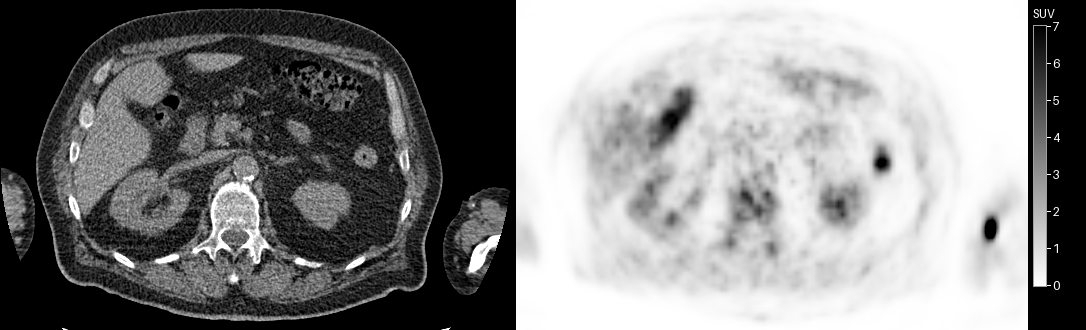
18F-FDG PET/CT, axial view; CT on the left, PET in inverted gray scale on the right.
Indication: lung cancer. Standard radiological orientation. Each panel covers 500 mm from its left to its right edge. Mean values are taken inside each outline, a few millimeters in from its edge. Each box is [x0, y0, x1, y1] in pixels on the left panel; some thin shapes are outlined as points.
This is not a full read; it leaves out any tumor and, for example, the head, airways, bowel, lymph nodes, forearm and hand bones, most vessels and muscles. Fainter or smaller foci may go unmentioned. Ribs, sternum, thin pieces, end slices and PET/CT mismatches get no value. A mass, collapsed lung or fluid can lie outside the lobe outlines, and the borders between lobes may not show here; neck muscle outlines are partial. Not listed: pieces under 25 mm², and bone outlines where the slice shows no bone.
The slice passes through the abdomen.
[{"structure": "left adrenal gland", "location": "[271, 155, 296, 165]"}, {"structure": "left kidney", "location": "[292, 181, 350, 228]", "uptake": "SUVmean about 3.2"}, {"structure": "right kidney", "location": "[111, 169, 190, 234]", "uptake": "SUVmean about 2.6"}, {"structure": "liver", "location": "[74, 61, 170, 214] and [188, 53, 240, 71]", "uptake": "SUVmean about 1.9"}, {"structure": "pancreas", "location": "[211, 114, 236, 145] and [312, 155, 327, 163]", "uptake": "SUVmean about 1.4"}, {"structure": "aorta", "location": "[232, 154, 259, 177]", "uptake": "SUVmean about 1.8"}, {"structure": "inferior vena cava", "location": "[201, 150, 223, 162]"}, {"structure": "left deep back muscles", "location": "[241, 258, 320, 299]", "uptake": "SUVmean about 1.1"}, {"structure": "right deep back muscles", "location": "[147, 257, 227, 296]", "uptake": "SUVmean about 1.1"}, {"structure": "right psoas", "location": "[200, 218, 203, 229]"}, {"structure": "left humerus", "location": "[469, 235, 499, 272]", "uptake": "SUVmean about 1.0"}, {"structure": "vertebra", "location": "[192, 183, 274, 262]", "uptake": "SUVmean about 3.4"}, {"structure": "right ribs", "location": "[70, 141, 79, 160] and [70, 196, 79, 216] and [114, 252, 133, 266] and [156, 255, 177, 262]"}, {"structure": "left ribs", "location": "[400, 150, 408, 169] and [401, 200, 409, 218] and [347, 256, 364, 268] and [295, 259, 321, 265]"}]
Increased uptake in or close to the left kidney lies at [309, 198, 329, 217]; peak SUV 6.0 in this picture. On PET there is increased uptake at [131, 184, 136, 194] and [153, 214, 158, 223], in or next to the right kidney (highest among them: peak SUV 4.6 in this picture).
Focal uptake at the level of the abdomen, 23 cm left of the midline, at [467, 216, 481, 241]: peak over SUV 7, where the scale ends.
Further areas of uptake in the abdomen or pelvis: [134, 90, 175, 146] and [358, 151, 373, 171]; highest among them: peak over SUV 7, where the scale ends.